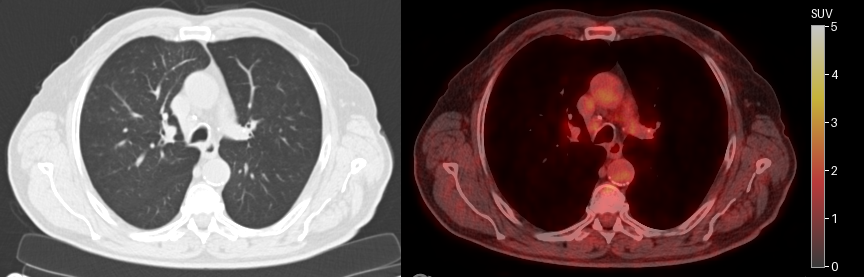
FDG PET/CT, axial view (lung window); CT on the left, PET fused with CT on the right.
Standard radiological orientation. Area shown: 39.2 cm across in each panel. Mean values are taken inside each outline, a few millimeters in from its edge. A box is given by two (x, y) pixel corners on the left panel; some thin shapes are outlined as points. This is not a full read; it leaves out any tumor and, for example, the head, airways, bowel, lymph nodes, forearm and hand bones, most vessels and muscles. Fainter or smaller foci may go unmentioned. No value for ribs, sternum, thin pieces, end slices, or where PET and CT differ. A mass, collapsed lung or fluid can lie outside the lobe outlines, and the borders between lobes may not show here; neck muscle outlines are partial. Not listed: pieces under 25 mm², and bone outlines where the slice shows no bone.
Thoracic level.
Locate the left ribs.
At (300, 57)-(326, 103) and (319, 137)-(330, 171) and outline (304, 201) (307, 201) (306, 206) (298, 217) (276, 234) (240, 235) (217, 218) (222, 205) (222, 214) (235, 224) (254, 231) (270, 231).
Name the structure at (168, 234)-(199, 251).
Right deep back muscles, SUVmean 1.2.
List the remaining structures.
Right ribs: outline (88, 77) (78, 120) (80, 173) (74, 154) (73, 117) (80, 90) and (90, 195)-(115, 223) and outline (183, 207) (188, 218) (167, 239) (142, 240) (133, 237) (137, 234) (155, 232) (172, 224) (182, 216)
Sternum: (180, 26)-(210, 39)
Vertebrae (parts of two levels): (185, 184)-(218, 213) and (208, 218)-(236, 239) and (188, 220)-(196, 228) and (171, 231)-(182, 239) and (196, 232)-(209, 242); SUVmean 1.9
Right lower lobe: outline (196, 149) (199, 156) (192, 169) (192, 179) (178, 213) (169, 222) (145, 230) (126, 222) (114, 211) (117, 207) (141, 200) (160, 184) (181, 174); SUVmean 0.4
Aorta: (185, 72)-(218, 108) and (202, 158)-(229, 183); SUVmean 1.9
Left deep back muscles: (208, 235)-(239, 253); SUVmean 1.0
Right scapula: outline (46, 162) (52, 165) (52, 181) (58, 194) (74, 212) (87, 220) (97, 237) (92, 237) (87, 223) (69, 211) (56, 196) (49, 177) (38, 166) (39, 163)
Pulmonary artery: (220, 107)-(230, 126)
Left lower lobe: (219, 147)-(313, 228); SUVmean 0.4
Left upper lobe: (207, 37)-(321, 165); SUVmean 0.3
Left scapula: (341, 158)-(365, 192) and (300, 198)-(330, 238)
Right upper lobe: (79, 37)-(209, 208); SUVmean 0.4